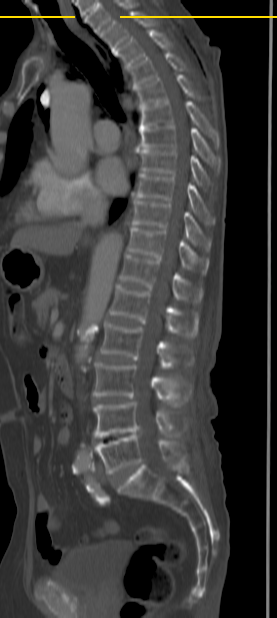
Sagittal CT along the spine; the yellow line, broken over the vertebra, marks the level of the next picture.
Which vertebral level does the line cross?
The slice is at T1.
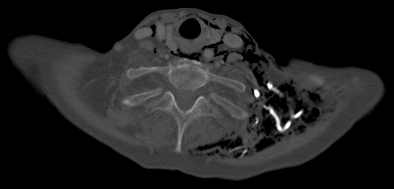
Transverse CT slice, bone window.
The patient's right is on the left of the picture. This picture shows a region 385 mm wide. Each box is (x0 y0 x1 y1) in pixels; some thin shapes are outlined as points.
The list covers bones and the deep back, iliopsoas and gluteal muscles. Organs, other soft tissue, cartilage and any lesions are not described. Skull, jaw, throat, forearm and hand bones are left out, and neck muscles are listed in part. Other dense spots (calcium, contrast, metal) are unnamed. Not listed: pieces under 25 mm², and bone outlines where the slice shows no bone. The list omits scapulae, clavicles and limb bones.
Part of C7: (179 58 188 61). T1 vertebra: (168 64 205 89). Part of T2: outline 165,92 173,95 183,112 192,108 195,99 204,96 222,115 219,118 200,115 189,121 182,132 179,151 175,151 179,124 174,116 164,109 151,112 145,109 148,102 161,98. Left 1st rib at (210 74 244 91). The left 2nd rib is at (212 95 247 118). The right 1st rib is at (127 67 150 78). Right 2nd rib at (123 88 161 105). The left deep back muscles are at (186 118 216 143). Right deep back muscles: (143 112 174 141).